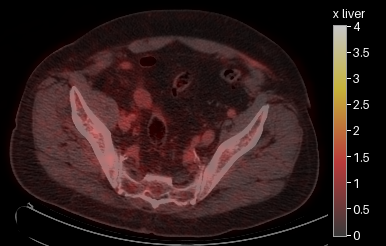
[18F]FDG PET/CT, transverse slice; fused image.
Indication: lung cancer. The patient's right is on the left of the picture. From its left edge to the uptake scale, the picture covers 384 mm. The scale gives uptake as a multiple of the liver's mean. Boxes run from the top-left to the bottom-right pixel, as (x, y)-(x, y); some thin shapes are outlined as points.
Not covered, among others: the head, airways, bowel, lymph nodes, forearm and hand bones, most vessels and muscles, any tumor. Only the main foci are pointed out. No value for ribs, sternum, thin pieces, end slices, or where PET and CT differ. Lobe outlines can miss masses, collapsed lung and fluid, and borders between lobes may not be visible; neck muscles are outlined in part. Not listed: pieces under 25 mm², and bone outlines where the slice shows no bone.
Pelvic level.
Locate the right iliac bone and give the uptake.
Outline (72, 87) (76, 88) (86, 106) (109, 132) (113, 151) (118, 159) (118, 172) (113, 185) (91, 144) (73, 121) (70, 102); about 0.7 x liver.
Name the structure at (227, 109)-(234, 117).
Left iliac artery.
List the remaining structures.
Left iliac vein: (201, 130)-(213, 144)
Left paraspinal muscles: (164, 205)-(180, 213)
Right iliopsoas muscle: (69, 75)-(117, 126); about 0.5 x liver
Right paraspinal muscles: (128, 198)-(148, 208)
Left gluteus medius: (226, 115)-(298, 184); about 0.3 x liver
Sacrum: (118, 157)-(201, 208); about 0.6 x liver
Left gluteus minimus: outline (274, 110) (286, 115) (271, 141) (254, 155) (240, 160) (260, 139) (268, 115); about 0.3 x liver
Right gluteus medius: (34, 92)-(97, 170); about 0.4 x liver
Left iliopsoas muscle: outline (258, 95) (265, 97) (265, 103) (242, 129) (223, 139) (221, 131) (224, 123) (242, 112); about 0.3 x liver
Right gluteus minimus: outline (57, 87) (64, 90) (70, 117) (88, 147) (71, 136) (63, 124) (55, 100) (54, 91); about 0.4 x liver
Left gluteus maximus: (196, 182)-(280, 214); about 0.3 x liver
Right iliac vein: (118, 116)-(129, 131)
Left iliac bone: outline (265, 105) (268, 109) (256, 143) (239, 156) (210, 191) (201, 197) (199, 190) (202, 175) (217, 149) (243, 131); about 0.6 x liver
Right gluteus maximus: outline (39, 154) (109, 188) (115, 194) (117, 203) (108, 204) (58, 182) (42, 168) (38, 160); about 0.4 x liver